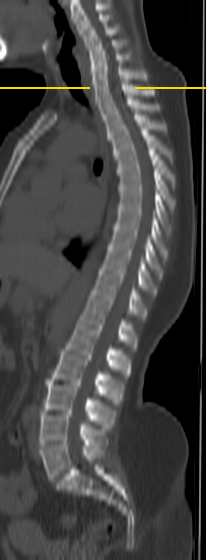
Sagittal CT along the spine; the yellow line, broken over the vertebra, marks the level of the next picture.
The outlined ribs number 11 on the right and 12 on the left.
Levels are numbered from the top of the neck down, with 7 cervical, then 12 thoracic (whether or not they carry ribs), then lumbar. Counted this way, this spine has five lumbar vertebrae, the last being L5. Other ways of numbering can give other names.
Level: T1.
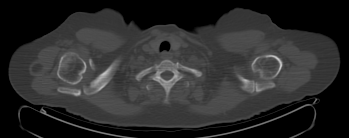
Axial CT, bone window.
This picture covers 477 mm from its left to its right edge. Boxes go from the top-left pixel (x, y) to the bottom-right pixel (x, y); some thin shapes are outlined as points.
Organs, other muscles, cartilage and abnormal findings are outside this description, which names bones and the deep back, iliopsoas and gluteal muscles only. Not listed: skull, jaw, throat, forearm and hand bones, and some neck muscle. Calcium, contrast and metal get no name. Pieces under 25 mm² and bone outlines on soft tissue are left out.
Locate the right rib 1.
At (135, 67) to (153, 80).
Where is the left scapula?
At (255, 78) to (274, 91).
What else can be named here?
Left clavicle: (239, 76) to (254, 91)
T1: outline (164, 60) (172, 62) (177, 71) (183, 75) (169, 89) (167, 102) (165, 102) (164, 87) (158, 81) (149, 78)
Right clavicle: outline (113, 64) (107, 82) (99, 90) (85, 93) (84, 86) (88, 86)
Left paraspinal muscles: (172, 83) to (188, 101)
Right paraspinal muscles: (145, 84) to (163, 100)
Right scapula: (58, 85) to (80, 95)
Left humerus: (252, 54) to (282, 79)
Right humerus: (57, 52) to (86, 85)
Part of T2: (146, 84) to (151, 89) and (185, 82) to (188, 86)
Left rib 1: (179, 64) to (201, 76)